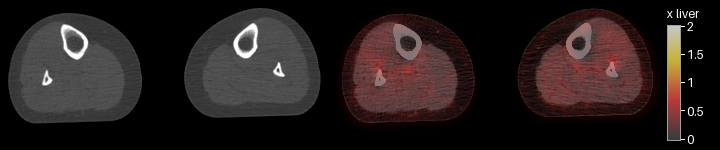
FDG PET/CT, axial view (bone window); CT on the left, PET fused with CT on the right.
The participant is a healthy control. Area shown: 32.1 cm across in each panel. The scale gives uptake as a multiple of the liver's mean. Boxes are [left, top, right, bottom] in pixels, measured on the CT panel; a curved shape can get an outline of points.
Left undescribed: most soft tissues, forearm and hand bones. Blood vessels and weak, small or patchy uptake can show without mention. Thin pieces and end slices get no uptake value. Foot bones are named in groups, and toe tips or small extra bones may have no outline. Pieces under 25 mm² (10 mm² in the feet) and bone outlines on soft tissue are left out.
Lower legs.
The left fibula is at [273, 62, 284, 77]. The right fibula is at [42, 70, 52, 85]. The left tibia is at [233, 23, 258, 59], mean uptake 0.1 times the liver's. Right tibia, [60, 24, 88, 60], mean uptake 0.1 times the liver's.